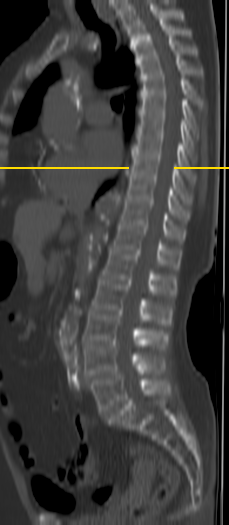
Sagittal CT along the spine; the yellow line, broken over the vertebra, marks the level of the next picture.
The line crosses the T9 vertebral body.
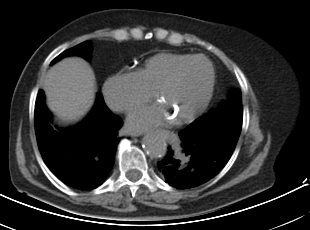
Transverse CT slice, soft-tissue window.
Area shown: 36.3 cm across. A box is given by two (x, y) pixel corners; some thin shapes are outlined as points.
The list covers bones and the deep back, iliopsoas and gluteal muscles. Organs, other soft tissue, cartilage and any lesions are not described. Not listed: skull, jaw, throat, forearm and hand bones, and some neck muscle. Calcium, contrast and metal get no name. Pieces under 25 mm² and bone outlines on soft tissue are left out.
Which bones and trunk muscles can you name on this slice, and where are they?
| Structure | Location |
|---|---|
| part of T8 | (130, 187)-(137, 195) |
| T9 vertebra | (110, 145)-(156, 190) |
| left 6th rib | (235, 69)-(246, 91) |
| left 7th rib | (243, 108)-(248, 130) |
| left 8th rib | (212, 150)-(238, 183) |
| left 9th rib | (153, 175)-(170, 190) |
| right 6th rib | (44, 45)-(63, 64) |
| right 7th rib | (29, 89)-(36, 117) |
| right 8th rib | outline (39, 160) (60, 183) (76, 194) (68, 194) (57, 187) (45, 174) |
| right 9th rib | (94, 178)-(113, 193) |
| sternum | (146, 33)-(151, 38) |
| left deep back muscles | (137, 188)-(176, 203) |
| right deep back muscles | (96, 189)-(128, 206) |